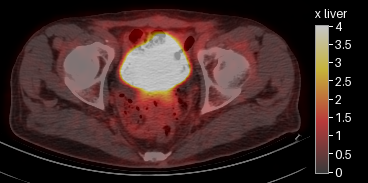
PET/CT with FDG, axial slice; PET fused with CT.
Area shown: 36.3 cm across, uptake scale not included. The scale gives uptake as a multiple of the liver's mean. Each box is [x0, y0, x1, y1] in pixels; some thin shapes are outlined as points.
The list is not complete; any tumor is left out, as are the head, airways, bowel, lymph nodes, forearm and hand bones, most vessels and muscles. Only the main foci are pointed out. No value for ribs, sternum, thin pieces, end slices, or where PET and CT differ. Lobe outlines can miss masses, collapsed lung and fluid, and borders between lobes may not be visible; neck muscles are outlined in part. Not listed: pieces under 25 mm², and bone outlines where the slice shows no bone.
Pelvic level.
[{"structure": "urinary bladder", "location": "[131, 58, 158, 79]", "uptake": "peak above 4 times the liver's mean, the top of the scale"}, {"structure": "left external iliac or femoral artery", "location": "[202, 33, 212, 41]"}, {"structure": "right external iliac or femoral artery", "location": "[95, 29, 105, 35]"}, {"structure": "left external iliac or femoral vein", "location": "[196, 38, 205, 48]"}, {"structure": "right external iliac or femoral vein", "location": "[102, 34, 115, 45]"}, {"structure": "left gluteus maximus", "location": "[180, 106, 281, 155]", "uptake": "mean uptake 0.3 times the liver's"}, {"structure": "right gluteus maximus", "location": "[30, 108, 132, 158]", "uptake": "mean uptake 0.3 times the liver's"}, {"structure": "left gluteus medius", "location": "[257, 53, 289, 106]", "uptake": "mean uptake 0.3 times the liver's"}, {"structure": "right gluteus medius", "location": "[19, 52, 49, 105]", "uptake": "mean uptake 0.3 times the liver's"}, {"structure": "left gluteus minimus", "location": "[243, 48, 270, 97]", "uptake": "mean uptake 0.4 times the liver's"}, {"structure": "right gluteus minimus", "location": "outline 45,54 48,54 52,70 70,92 71,97 61,96 48,87 43,78", "uptake": "mean uptake 0.3 times the liver's"}, {"structure": "left iliopsoas", "location": "[212, 28, 253, 48]", "uptake": "mean uptake 0.6 times the liver's"}, {"structure": "right iliopsoas", "location": "[55, 24, 94, 43]", "uptake": "mean uptake 0.3 times the liver's"}, {"structure": "left hip bone around the acetabulum", "location": "[198, 47, 240, 113]", "uptake": "mean uptake 0.5 times the liver's"}, {"structure": "right hip bone around the acetabulum", "location": "[64, 42, 114, 108]", "uptake": "mean uptake 0.4 times the liver's"}, {"structure": "coccyx or lowest sacrum", "location": "[142, 152, 169, 161]"}, {"structure": "left femur", "location": "[213, 54, 249, 89]", "uptake": "mean uptake 0.3 times the liver's"}, {"structure": "right femur", "location": "[64, 51, 98, 82]", "uptake": "mean uptake 0.2 times the liver's"}]
Increased uptake in or close to the urinary bladder lies at [119, 32, 190, 99]; peak above 4 times the liver's mean, the top of the scale.